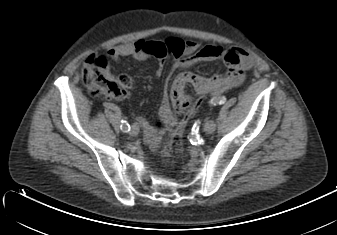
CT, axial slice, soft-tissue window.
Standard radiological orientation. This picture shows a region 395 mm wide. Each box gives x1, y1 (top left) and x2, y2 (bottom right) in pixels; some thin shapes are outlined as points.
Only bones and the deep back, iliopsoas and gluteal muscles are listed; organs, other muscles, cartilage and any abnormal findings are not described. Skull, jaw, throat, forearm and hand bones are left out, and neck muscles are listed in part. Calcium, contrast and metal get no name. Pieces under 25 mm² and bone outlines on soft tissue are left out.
Pelvis.
The left ilium is at outline 272,83 262,128 244,146 218,188 212,194 204,195 210,156 218,143 242,123 260,94. Right ilium: outline 60,77 67,78 82,129 117,152 123,176 132,194 132,205 124,204 117,198 95,153 65,126 61,94 55,85. Sacrum at x1=120 y1=154 x2=206 y2=203. Right deep back muscles at x1=141 y1=198 x2=156 y2=204. Left gluteus maximus: x1=211 y1=164 x2=285 y2=203. Right gluteus maximus: outline 56,167 69,169 97,182 110,192 113,200 107,202 60,180 51,171. Left gluteus medius at outline 288,104 295,107 302,121 304,136 300,152 294,157 263,163 238,172 251,154 281,128. Right gluteus medius at outline 40,106 44,107 52,130 69,145 91,158 100,171 100,177 66,163 38,158 32,153 29,145 32,118. The left gluteus minimus is at outline 277,93 287,101 277,127 259,145 245,152 246,145 267,122 271,99. Right gluteus minimus: outline 53,94 58,98 59,115 63,123 86,150 73,144 56,130 49,111 49,100. Left iliopsoas: x1=217 y1=79 x2=267 y2=134. Right iliopsoas: x1=72 y1=89 x2=122 y2=144.